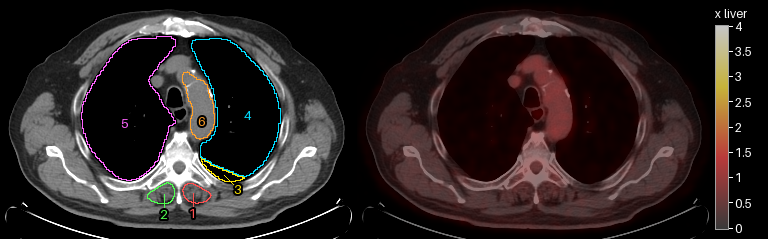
PET/CT with FDG, axial view; CT on the left, PET fused with CT on the right.
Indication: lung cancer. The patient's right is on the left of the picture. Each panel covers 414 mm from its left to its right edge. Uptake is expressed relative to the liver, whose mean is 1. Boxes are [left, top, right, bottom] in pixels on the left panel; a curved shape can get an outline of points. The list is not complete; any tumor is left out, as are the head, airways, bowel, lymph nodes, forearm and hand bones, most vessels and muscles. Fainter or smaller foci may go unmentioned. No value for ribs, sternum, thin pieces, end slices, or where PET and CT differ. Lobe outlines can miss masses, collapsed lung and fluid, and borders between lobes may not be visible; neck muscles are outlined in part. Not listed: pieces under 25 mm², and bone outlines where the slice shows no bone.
Thoracic level.
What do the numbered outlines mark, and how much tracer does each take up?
1: left deep back muscles, mean uptake 0.4 times the liver's
2: right deep back muscles, mean uptake 0.4 times the liver's
3: left lower lobe
4: left upper lobe, mean uptake 0.2 times the liver's
5: right upper lobe, mean uptake 0.2 times the liver's
6: aorta, mean uptake 0.8 times the liver's
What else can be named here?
Left scapula: outline 306,147 314,147 315,152 311,156 303,156 298,159 288,176 277,183 270,184 256,198 253,198 266,184 285,176 291,170 296,158
Right scapula: outline 49,146 58,148 67,169 79,179 93,184 107,200 106,202 101,200 94,189 80,183 70,175 59,157 48,155 46,148
Sternum: [164, 17, 193, 36]
Vertebrae (parts of two levels): [165, 134, 193, 160] and [148, 160, 208, 188] and [177, 187, 180, 202]; mean uptake 0.5 times the liver's
Right ribs: [122, 30, 144, 42] and [73, 86, 86, 112] and [76, 134, 87, 158] and outline 162,156 165,166 148,180 145,188 117,190 103,181 106,177 125,182 136,181 149,173
Left ribs: [260, 64, 283, 96] and [279, 119, 288, 144] and outline 197,155 199,162 217,180 215,184 211,183 193,163 193,160 and outline 271,161 274,162 273,166 260,183 251,188 239,189 245,187 247,185 244,182 258,174